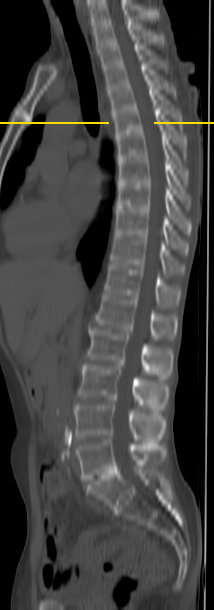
The yellow line on this side view shows where the following axial slice lies.
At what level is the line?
The line runs through the body of T6.
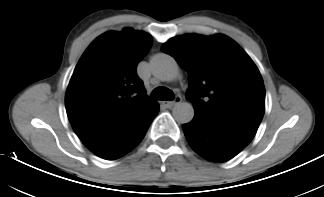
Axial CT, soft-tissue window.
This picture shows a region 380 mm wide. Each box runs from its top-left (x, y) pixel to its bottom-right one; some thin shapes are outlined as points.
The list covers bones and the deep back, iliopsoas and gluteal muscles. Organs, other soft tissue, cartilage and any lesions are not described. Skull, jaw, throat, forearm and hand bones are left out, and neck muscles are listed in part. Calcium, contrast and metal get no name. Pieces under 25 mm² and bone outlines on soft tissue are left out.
Part of T5: (161, 165) to (164, 170). T6 vertebra: (151, 113) to (178, 140) and (146, 145) to (184, 160). Left 3rd rib at (247, 50) to (263, 73). Left 4th rib: (265, 94) to (270, 112). Left 5th rib: (254, 124) to (265, 143). Left 6th rib at (223, 152) to (244, 167). The right 3rd rib is at (63, 66) to (73, 88). Right 4th rib at (60, 107) to (66, 126). Right 5th rib at (69, 134) to (80, 150). Right 6th rib at (94, 157) to (115, 167). Sternum at (148, 23) to (177, 41). The left scapula is at outline (293, 116) (297, 116) (294, 124) (290, 127) (282, 128) (265, 152) (243, 162) (245, 158) (262, 152) (270, 143) (276, 131). Right scapula: outline (33, 119) (39, 119) (49, 125) (60, 146) (74, 156) (83, 157) (86, 163) (68, 155) (60, 149) (54, 135) (47, 128) (33, 125). Left deep back muscles: (168, 156) to (192, 174). The right deep back muscles are at (134, 154) to (159, 172).